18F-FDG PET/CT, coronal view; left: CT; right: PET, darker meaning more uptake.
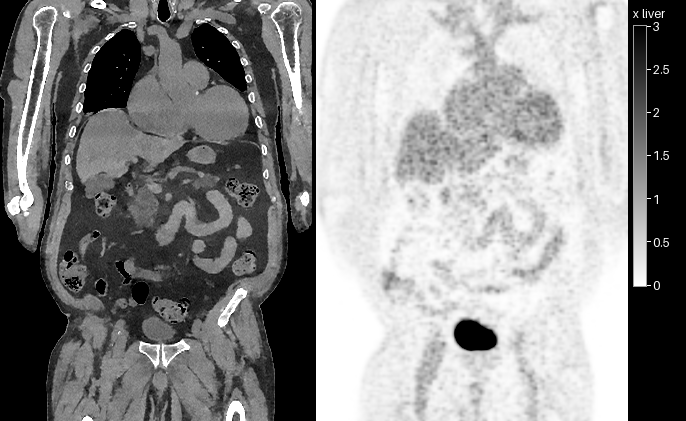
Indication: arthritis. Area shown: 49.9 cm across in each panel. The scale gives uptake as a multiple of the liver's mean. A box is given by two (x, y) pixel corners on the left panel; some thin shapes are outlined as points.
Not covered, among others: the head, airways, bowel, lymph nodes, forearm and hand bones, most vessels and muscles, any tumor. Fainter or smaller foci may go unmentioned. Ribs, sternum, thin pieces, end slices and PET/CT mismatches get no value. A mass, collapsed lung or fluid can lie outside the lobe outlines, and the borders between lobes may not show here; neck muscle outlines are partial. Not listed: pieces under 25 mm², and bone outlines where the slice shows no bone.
The plane lies in the middle of the trunk.
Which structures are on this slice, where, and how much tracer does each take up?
| Structure | Location | Uptake |
|---|---|---|
| urinary bladder | (142, 316)-(174, 340) | peak over 3 x liver, where the scale ends |
| gallbladder | (85, 174)-(113, 195) | mean uptake 0.4 times the liver's |
| liver | (76, 109)-(182, 181) | mean uptake on this slice 1.0 times the whole liver's mean |
| right middle lobe | (83, 77)-(132, 111) | mean uptake 0.2 times the liver's |
| left upper lobe | (192, 22)-(246, 89) | mean uptake 0.2 times the liver's |
| right upper lobe | (87, 29)-(139, 81) | mean uptake 0.2 times the liver's |
| pancreas | (130, 185)-(157, 224) and (191, 172)-(220, 188) | mean uptake 0.4 times the liver's |
| stomach | (187, 145)-(215, 164) | mean uptake 0.5 times the liver's |
| right thyroid lobe | (149, 7)-(155, 18) | - |
| myocardium | outline (216, 84) (234, 87) (242, 97) (248, 111) (246, 129) (240, 135) (228, 140) (202, 138) (191, 129) (185, 115) (185, 111) (189, 112) (202, 129) (214, 134) (229, 134) (237, 130) (242, 123) (242, 114) (235, 97) (229, 91) (219, 90) (209, 99) (200, 98) (202, 89) | mean uptake 0.9 times the liver's |
| right atrium | (127, 79)-(184, 133) | mean uptake 0.9 times the liver's |
| left ventricle | (185, 91)-(241, 133) | mean uptake 1.1 times the liver's |
| aorta | (159, 40)-(192, 104) | mean uptake 0.9 times the liver's |
| left external iliac or femoral artery | (194, 319)-(201, 326) | - |
| right external iliac or femoral artery | (108, 321)-(123, 346) | - |
| right femoral artery | (105, 350)-(109, 358) | - |
| left external iliac or femoral vein | (191, 325)-(201, 339) | mean uptake 0.3 times the liver's |
| right external iliac or femoral vein | (113, 330)-(126, 358) | mean uptake 0.8 times the liver's |
| portal and splenic vein | (146, 181)-(162, 191) and (182, 179)-(191, 183) and (130, 156)-(137, 161) | mean uptake 0.6 times the liver's |
| pulmonary artery | (183, 61)-(208, 85) | mean uptake 0.9 times the liver's |
| left gluteus medius | (244, 320)-(254, 334) | - |
| left gluteus minimus | (232, 302)-(245, 338) | mean uptake 0.2 times the liver's |
| left iliopsoas | (202, 291)-(232, 370) | mean uptake 0.3 times the liver's |
| right iliopsoas | (93, 325)-(105, 345) | - |
| left pubic bone | (161, 340)-(187, 366) | mean uptake 2.2 times the liver's |
| left ilium | outline (239, 289) (246, 291) (245, 296) (229, 314) (226, 323) (220, 326) (218, 317) (230, 304) (235, 291) | mean uptake 0.2 times the liver's |
| right pubic bone | (139, 342)-(158, 365) | mean uptake 2.7 times the liver's |
| right clavicle | (91, 0)-(104, 6) | - |
| left femur | (226, 399)-(245, 420) | mean uptake 0.3 times the liver's |
| right femur | (81, 415)-(93, 420) | - |
| left humerus | (271, 0)-(301, 110) and (301, 191)-(308, 204) | mean uptake 0.3 times the liver's |
| right humerus | outline (44, 5) (54, 7) (56, 14) (50, 30) (48, 70) (43, 79) (36, 119) (34, 120) (34, 128) (31, 132) (31, 140) (29, 141) (25, 162) (25, 179) (33, 197) (31, 204) (25, 210) (19, 205) (19, 199) (23, 192) (18, 183) (16, 146) (18, 145) (18, 131) (27, 96) (30, 69) (37, 49) (37, 29) (32, 17) (35, 11) | mean uptake 0.3 times the liver's |
| left scapula | (259, 1)-(270, 10) | - |
| right scapula | (63, 9)-(68, 15) | - |
| right ribs | (122, 22)-(135, 26) and (106, 34)-(112, 39) and (92, 46)-(99, 53) and (83, 64)-(90, 71) and (80, 84)-(85, 91) and (76, 104)-(81, 113) and (69, 126)-(75, 136) and (65, 156)-(69, 164) and (65, 181)-(72, 189) | - |
| left ribs | (196, 19)-(209, 23) and (218, 27)-(227, 33) and (232, 41)-(238, 48) and (240, 57)-(246, 64) and (244, 75)-(250, 81) and (249, 92)-(253, 103) and (255, 116)-(260, 128) and (261, 145)-(265, 155) and (263, 170)-(267, 178) | - |
On PET there is increased uptake at (138, 320)-(180, 350), in or next to the urinary bladder (peak over 3 x liver, where the scale ends). The bladder's uptake reaches beyond its CT outline.